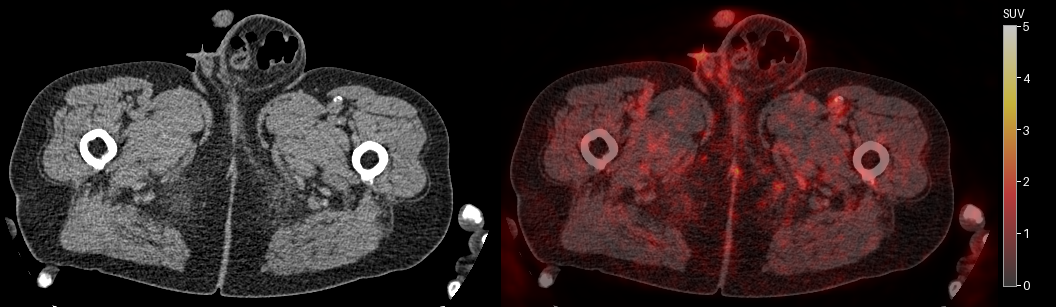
FDG PET/CT, axial slice; left: CT; right: fused PET/CT.
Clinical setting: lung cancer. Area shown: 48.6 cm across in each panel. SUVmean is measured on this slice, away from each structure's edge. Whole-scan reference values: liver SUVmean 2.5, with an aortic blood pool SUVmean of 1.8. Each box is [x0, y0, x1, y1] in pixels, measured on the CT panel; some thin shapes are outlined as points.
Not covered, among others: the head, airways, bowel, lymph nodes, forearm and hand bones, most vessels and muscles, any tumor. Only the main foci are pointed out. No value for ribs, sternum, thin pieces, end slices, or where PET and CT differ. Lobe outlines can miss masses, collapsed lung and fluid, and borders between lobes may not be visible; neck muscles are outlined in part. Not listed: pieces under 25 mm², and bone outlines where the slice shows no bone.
Level of the upper thighs, below the pelvic bones.
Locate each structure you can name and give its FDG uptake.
The left gluteus maximus is at [271, 201, 383, 271], mean SUV 0.6. Right gluteus maximus, [71, 196, 184, 264], mean SUV 0.5. The left femur is at [352, 141, 387, 180], mean SUV 0.7. Right femur, [80, 128, 116, 168], mean SUV 0.6.